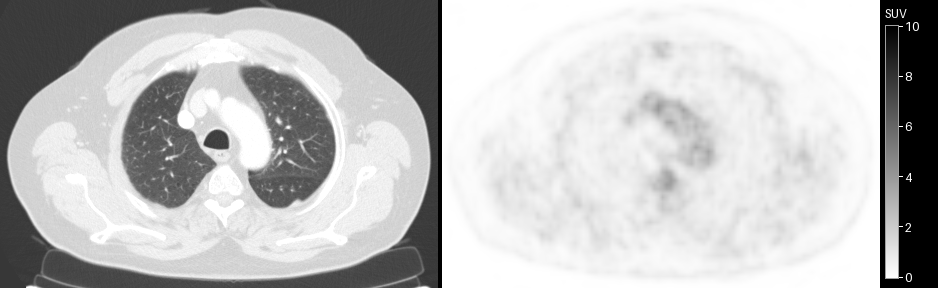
18F-FDG PET/CT, axial slice (lung window); CT on the left, PET in inverted gray scale on the right.
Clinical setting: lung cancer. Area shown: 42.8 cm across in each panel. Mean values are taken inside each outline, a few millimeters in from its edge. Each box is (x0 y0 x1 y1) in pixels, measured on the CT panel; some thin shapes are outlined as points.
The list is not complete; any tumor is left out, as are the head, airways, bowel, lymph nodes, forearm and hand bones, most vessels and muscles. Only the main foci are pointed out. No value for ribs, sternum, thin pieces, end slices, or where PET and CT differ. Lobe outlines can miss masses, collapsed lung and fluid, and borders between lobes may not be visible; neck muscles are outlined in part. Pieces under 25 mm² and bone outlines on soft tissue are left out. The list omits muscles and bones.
Chest.
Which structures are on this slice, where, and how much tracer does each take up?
[{"structure": "left lower lobe", "location": "(248 176 324 207)", "uptake": "SUVmean 0.7"}, {"structure": "left upper lobe", "location": "(241 65 335 178)", "uptake": "SUVmean 0.7"}, {"structure": "right upper lobe", "location": "(122 71 215 207)", "uptake": "SUVmean 0.6"}, {"structure": "aorta", "location": "(222 100 269 167)", "uptake": "SUVmean 2.4"}]